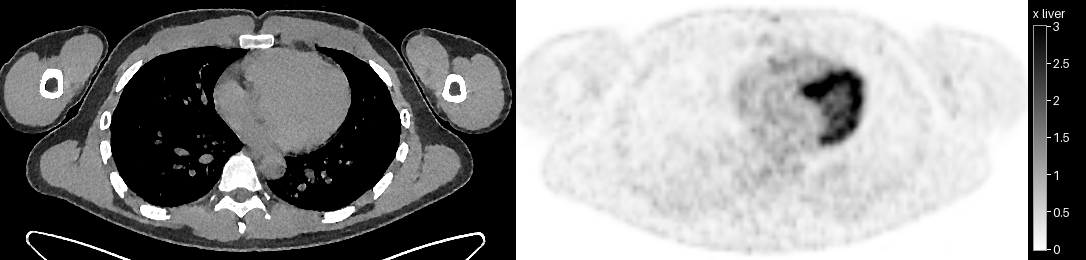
PET/CT with FDG, transverse slice; CT on the left, PET in inverted gray scale on the right.
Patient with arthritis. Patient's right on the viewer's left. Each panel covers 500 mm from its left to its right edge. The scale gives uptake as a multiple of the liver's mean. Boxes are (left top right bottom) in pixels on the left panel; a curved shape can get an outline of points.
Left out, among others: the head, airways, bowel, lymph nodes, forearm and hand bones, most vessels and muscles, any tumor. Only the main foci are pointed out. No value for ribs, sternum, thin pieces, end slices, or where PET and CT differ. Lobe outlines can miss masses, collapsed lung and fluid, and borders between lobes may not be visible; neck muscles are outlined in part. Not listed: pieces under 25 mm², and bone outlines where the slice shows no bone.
Chest.
On this slice:
Left lower lobe: (269 141 395 211); mean uptake 0.4 times the liver's
Right lower lobe: (110 104 241 206); mean uptake 0.3 times the liver's
Right middle lobe: (118 46 244 128); mean uptake 0.2 times the liver's
Left upper lobe: (321 47 400 151); mean uptake 0.2 times the liver's
Myocardium: outline 324,65 340,68 347,74 351,106 336,133 323,143 306,146 304,137 325,130 340,112 343,93 338,80 333,75 324,75 302,95 274,103 274,100 301,77; mean uptake 2.7 times the liver's
Left atrium: (246 119 302 147); mean uptake 0.8 times the liver's
Right atrium: (212 77 262 130); mean uptake 0.8 times the liver's
Left ventricle: (271 76 342 138); mean uptake 1.8 times the liver's
Right ventricle: (246 48 325 104); mean uptake 1.0 times the liver's
Aorta: (261 153 286 178); mean uptake 0.8 times the liver's
Left deep back muscles: (248 211 302 235); mean uptake 0.3 times the liver's
Right deep back muscles: (189 210 236 236); mean uptake 0.3 times the liver's
Left humerus: (444 73 467 102); mean uptake 0.2 times the liver's
Right humerus: (40 67 62 97); mean uptake 0.1 times the liver's
Sternum: (239 34 273 48)
Vertebrae (parts of two levels): (219 156 260 191) and (216 199 261 217) and (239 224 244 232); mean uptake 0.6 times the liver's
Right ribs: (117 60 142 90) and (101 111 110 129) and (101 140 110 163) and (111 173 126 196) and (140 205 171 218)
Left ribs: (369 60 390 84) and (401 110 408 127) and (397 144 407 161) and (374 173 391 198) and (321 207 354 223)